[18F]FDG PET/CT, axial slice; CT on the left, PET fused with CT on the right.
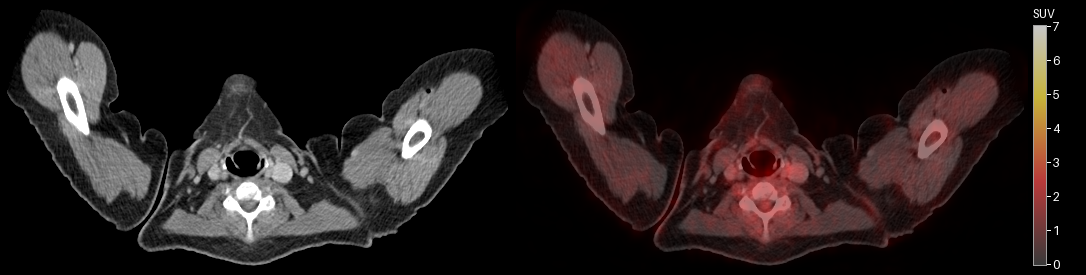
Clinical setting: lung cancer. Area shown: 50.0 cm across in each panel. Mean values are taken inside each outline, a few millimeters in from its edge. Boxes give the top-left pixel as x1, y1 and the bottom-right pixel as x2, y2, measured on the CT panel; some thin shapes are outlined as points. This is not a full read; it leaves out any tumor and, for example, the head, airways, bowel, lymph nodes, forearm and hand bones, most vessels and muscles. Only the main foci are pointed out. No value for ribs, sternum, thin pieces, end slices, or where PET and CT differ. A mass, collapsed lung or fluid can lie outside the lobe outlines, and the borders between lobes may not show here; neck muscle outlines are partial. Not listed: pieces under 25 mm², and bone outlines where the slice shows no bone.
Level of the middle cervical spine.
| Structure | Location | Uptake |
|---|---|---|
| left paraspinal muscles (part) | x1=255 y1=211 x2=280 y2=233 | mean SUV 1.2 |
| right paraspinal muscles (part) | x1=217 y1=213 x2=242 y2=232 | mean SUV 1.2 |
| left humerus | x1=402 y1=120 x2=431 y2=159 | mean SUV 1.1 |
| right humerus | x1=57 y1=76 x2=88 y2=134 | - |
| cervical vertebrae (parts of two levels) | x1=236 y1=183 x2=257 y2=197 and x1=255 y1=192 x2=260 y2=198 and outline 267,196 274,199 274,206 271,209 261,209 249,222 249,228 247,219 237,209 230,211 222,203 226,198 231,198 242,212 252,213 | - |